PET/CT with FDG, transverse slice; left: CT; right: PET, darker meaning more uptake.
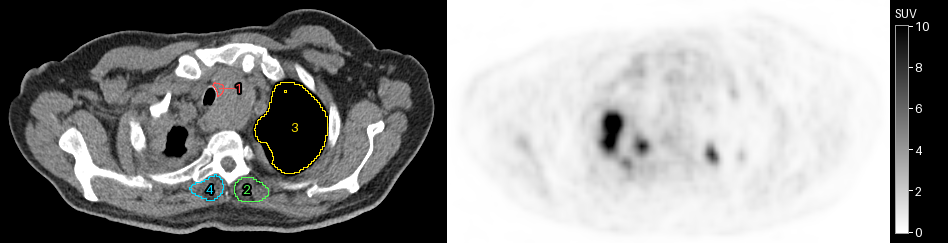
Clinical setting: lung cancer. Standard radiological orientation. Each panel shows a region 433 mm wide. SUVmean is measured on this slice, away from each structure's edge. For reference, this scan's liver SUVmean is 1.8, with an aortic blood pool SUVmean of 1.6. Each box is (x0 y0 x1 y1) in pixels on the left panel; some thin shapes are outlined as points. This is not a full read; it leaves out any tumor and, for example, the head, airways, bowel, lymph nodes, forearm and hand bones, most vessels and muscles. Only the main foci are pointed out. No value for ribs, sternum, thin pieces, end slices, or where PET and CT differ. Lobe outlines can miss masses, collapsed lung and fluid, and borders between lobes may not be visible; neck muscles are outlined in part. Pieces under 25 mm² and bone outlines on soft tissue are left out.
Level of the thoracic inlet.
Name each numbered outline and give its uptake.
1: left lobe of the thyroid
2: left paraspinal muscles, mean SUV 0.8
3: upper lobe of the left lung, mean SUV 0.5, well below the liver
4: right paraspinal muscles, mean SUV 1.0
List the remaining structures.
Right lobe of the thyroid: (195 84 206 96)
Left clavicle: (241 55 255 71)
Right clavicle: (172 55 200 78); mean SUV 2.5
Left scapula: outline 379,121 383,123 383,128 372,139 372,151 357,175 357,189 352,192 338,188 310,194 308,191 315,184 328,188 359,166 370,146 367,128; mean SUV 0.9
Right scapula: outline 69,128 81,134 98,168 128,180 139,177 143,183 149,182 152,186 96,177 91,184 97,199 88,199 74,173 75,157 59,145 61,135; mean SUV 1.5
Sternum: (193 43 248 65)
Vertebrae (parts of two levels): (208 131 240 152) and outline 240,145 243,163 250,168 247,173 241,173 231,181 219,172 211,173 200,181 194,180 201,168 212,163 215,154 234,150
Right ribs: (151 94 170 116) and (132 125 145 150) and outline 206,149 210,158 187,180 169,183 154,178 188,167 200,159
Left ribs: (249 44 283 80) and (297 67 314 90) and (328 108 339 144) and (245 147 251 158)
An area of increased uptake lies in the chest, right of the midline, next to a right rib, covering (148 105 206 170); peak above the display maximum of SUV 10. A focus of increased uptake lies in the chest, left of the midline, next to the upper lobe of the left lung, at (257 143 272 165); SUV up to 8.3 here.